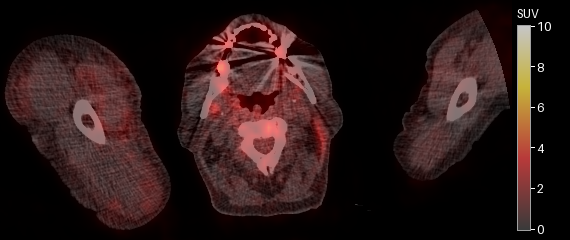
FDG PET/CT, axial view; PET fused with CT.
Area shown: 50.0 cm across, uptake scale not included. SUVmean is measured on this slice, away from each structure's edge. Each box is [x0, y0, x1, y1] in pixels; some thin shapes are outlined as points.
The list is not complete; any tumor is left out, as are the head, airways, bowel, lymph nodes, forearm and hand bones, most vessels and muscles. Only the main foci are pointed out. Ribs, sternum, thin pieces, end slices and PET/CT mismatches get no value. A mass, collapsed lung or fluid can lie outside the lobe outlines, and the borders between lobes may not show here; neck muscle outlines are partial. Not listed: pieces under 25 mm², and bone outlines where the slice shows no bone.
Level of the upper cervical spine.
[{"structure": "left humerus", "location": "[447, 76, 476, 120]", "uptake": "SUVmean 0.8"}, {"structure": "right humerus", "location": "[73, 98, 104, 143]", "uptake": "SUVmean 1.1"}, {"structure": "cervical vertebra", "location": "[238, 118, 285, 174]", "uptake": "SUVmean 2.6"}]